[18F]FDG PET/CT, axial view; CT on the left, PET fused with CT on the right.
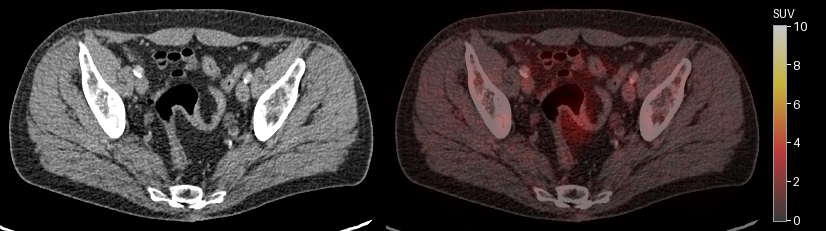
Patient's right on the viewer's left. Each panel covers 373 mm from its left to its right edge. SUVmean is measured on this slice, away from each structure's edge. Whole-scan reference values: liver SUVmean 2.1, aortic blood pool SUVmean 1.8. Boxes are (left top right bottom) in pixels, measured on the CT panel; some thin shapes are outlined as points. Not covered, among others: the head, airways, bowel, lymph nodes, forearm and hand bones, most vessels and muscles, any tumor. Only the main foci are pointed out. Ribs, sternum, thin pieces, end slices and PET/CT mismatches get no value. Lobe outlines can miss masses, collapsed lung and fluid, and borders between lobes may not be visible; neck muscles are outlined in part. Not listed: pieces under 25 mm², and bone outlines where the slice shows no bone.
Pelvis.
On this slice:
- Left external iliac artery: (244 71 252 83)
- Right external iliac artery: (133 65 143 76)
- Left external iliac vein: (236 80 247 101)
- Right external iliac vein: (135 76 147 93)
- Left gluteus maximus: outline 338,139 346,141 346,150 337,166 278,181 243,200 235,201 228,196 248,174 273,157; SUVmean 0.5
- Right gluteus maximus: outline 33,125 82,153 111,162 126,171 143,188 146,201 138,203 115,190 75,180 50,169 36,149 31,136; SUVmean 0.5
- Left gluteus medius: (278 56 354 149); SUVmean 0.6
- Right gluteus medius: (31 50 77 140); SUVmean 0.7
- Left gluteus minimus: outline 315,56 320,57 320,96 303,121 284,132 285,124 304,93 307,67; SUVmean 0.7
- Right gluteus minimus: outline 67,45 74,47 78,89 100,130 82,123 62,93 59,74; SUVmean 0.7
- Left iliopsoas: (250 41 301 93); SUVmean 0.9
- Right iliopsoas: (86 38 132 93); SUVmean 0.7
- Left ilium: (253 59 304 140); SUVmean 1.0
- Right ilium: (79 45 124 138); SUVmean 1.0
- Sacrum: (148 185 224 209); SUVmean 0.4